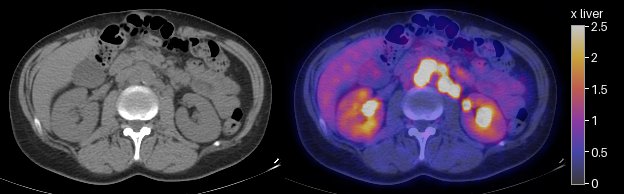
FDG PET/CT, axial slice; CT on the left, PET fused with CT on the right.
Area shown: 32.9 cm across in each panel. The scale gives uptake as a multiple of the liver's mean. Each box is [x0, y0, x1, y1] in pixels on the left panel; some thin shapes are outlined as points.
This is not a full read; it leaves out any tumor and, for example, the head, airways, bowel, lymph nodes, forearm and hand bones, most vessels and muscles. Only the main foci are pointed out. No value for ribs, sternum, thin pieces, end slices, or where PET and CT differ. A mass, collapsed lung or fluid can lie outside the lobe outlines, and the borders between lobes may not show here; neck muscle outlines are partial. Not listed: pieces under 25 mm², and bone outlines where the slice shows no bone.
The slice passes through the abdomen.
| Structure | Location | Uptake |
|---|---|---|
| gallbladder | [74, 60, 103, 86] | mean uptake 0.9 times the liver's |
| left kidney | [176, 93, 220, 141] | mean uptake 1.5 times the liver's |
| right kidney | [52, 88, 98, 139] | mean uptake 1.6 times the liver's |
| liver | [33, 38, 94, 129] | mean uptake on this slice 1.0 times the whole liver's mean |
| pancreas | [131, 50, 149, 59] | - |
| aorta | [144, 75, 152, 84] | - |
| inferior vena cava | [116, 67, 131, 81] | - |
| left deep back muscles | [142, 136, 193, 170] | mean uptake 0.4 times the liver's |
| right deep back muscles | [80, 137, 132, 170] | mean uptake 0.4 times the liver's |
| left psoas | [160, 98, 172, 127] | mean uptake 0.4 times the liver's |
| right psoas | [102, 94, 114, 127] | mean uptake 0.4 times the liver's |
| vertebrae (parts of two levels) | [125, 87, 144, 92] and [120, 108, 156, 119] and outline 143,128 147,128 149,131 139,142 138,157 136,159 134,157 136,151 134,140 130,135 124,134 124,130 131,129 137,133 | - |
| right rib | [35, 120, 39, 129] | - |
Increased uptake in or close to the left kidney lies at [177, 100, 185, 109] and [191, 107, 207, 127]; brightest of these: peak above 2.5 times the liver's mean, the top of the scale. On PET there is increased uptake at [76, 100, 92, 129], in or next to the right kidney (peak above 2.5 times the liver's mean, the top of the scale).
There is also increased uptake at [129, 59, 174, 97] (peak above 2.5 times the liver's mean, the top of the scale).